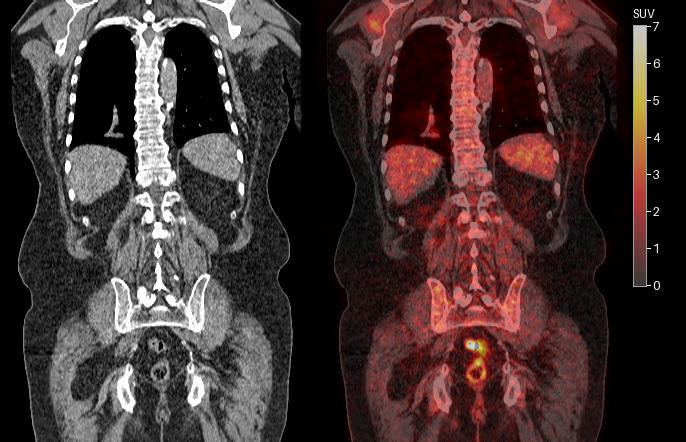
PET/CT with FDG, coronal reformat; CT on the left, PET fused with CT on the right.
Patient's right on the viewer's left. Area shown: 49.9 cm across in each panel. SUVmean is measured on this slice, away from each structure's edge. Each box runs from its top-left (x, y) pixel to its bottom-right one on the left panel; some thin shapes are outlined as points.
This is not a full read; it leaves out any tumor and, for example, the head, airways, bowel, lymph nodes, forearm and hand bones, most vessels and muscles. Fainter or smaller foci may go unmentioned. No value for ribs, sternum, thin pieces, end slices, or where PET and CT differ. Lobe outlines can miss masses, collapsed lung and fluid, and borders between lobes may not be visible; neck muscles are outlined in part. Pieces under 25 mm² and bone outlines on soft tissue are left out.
The plane lies in the back part of the trunk.
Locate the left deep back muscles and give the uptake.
At (163, 223) to (206, 284) and (152, 0) to (171, 18); SUVmean 1.3.
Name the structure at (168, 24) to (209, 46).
Left upper lobe, SUVmean 0.5.
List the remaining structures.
Spleen: (182, 133) to (239, 179); SUVmean 2.4
Right ribs: (96, 17) to (126, 27) and (132, 36) to (137, 42) and (80, 41) to (85, 48) and (75, 56) to (81, 66) and (71, 75) to (76, 85) and (70, 94) to (75, 104) and (68, 112) to (73, 123) and (66, 135) to (70, 145) and (65, 161) to (69, 171) and (136, 176) to (138, 181) and (69, 189) to (73, 199) and (83, 217) to (87, 224)
Right ilium: (112, 277) to (131, 332); SUVmean 2.7
Right lower lobe: (70, 52) to (134, 177); SUVmean 0.6
Right upper lobe: (80, 26) to (133, 80); SUVmean 0.6
Left lower lobe: (164, 36) to (229, 147); SUVmean 0.6
Left gluteus maximus: (225, 315) to (269, 441); SUVmean 0.6
Aorta: (160, 60) to (176, 108); SUVmean 1.6
Right deep back muscles: (113, 223) to (153, 287) and (122, 0) to (145, 20); SUVmean 1.1
Right gluteus maximus: (54, 318) to (95, 441); SUVmean 0.8
Right hip bone: (115, 363) to (134, 411); SUVmean 1.4
Left hip bone: (188, 363) to (203, 405); SUVmean 1.2
Left ribs: (168, 19) to (203, 27) and (159, 36) to (163, 44) and (210, 36) to (217, 44) and (214, 51) to (221, 59) and (218, 66) to (224, 76) and (222, 82) to (228, 93) and (225, 101) to (229, 111) and (230, 122) to (236, 134) and (237, 150) to (242, 162) and (172, 172) to (174, 181) and (239, 182) to (243, 194) and (230, 210) to (234, 218)
Right scapula: outline (65, 0) (72, 0) (78, 6) (82, 4) (89, 5) (77, 10) (69, 22) (64, 51) (62, 55) (58, 55) (55, 51) (57, 41) (66, 35) (67, 24) (73, 16) (73, 9); SUVmean 1.2
Sacrum: (129, 296) to (189, 329) and (138, 294) to (154, 306); SUVmean 1.9
Left ilium: (186, 273) to (208, 330); SUVmean 2.4
Liver: (70, 146) to (125, 203); SUVmean 2.0
Right gluteus medius: (89, 283) to (114, 332); SUVmean 1.2
Vertebrae (parts of 17 levels): (145, 0) to (150, 3) and (143, 11) to (154, 21) and (126, 17) to (146, 33) and (152, 19) to (170, 31) and (138, 34) to (158, 55) and (136, 56) to (157, 70) and (135, 71) to (157, 85) and (135, 86) to (161, 102) and (134, 101) to (162, 117) and (134, 116) to (163, 134) and (133, 133) to (167, 151) and (138, 148) to (168, 169) and (141, 169) to (170, 186) and (162, 191) to (178, 207) and (135, 193) to (152, 207) and (150, 210) to (152, 220) and (141, 210) to (149, 222) and (165, 210) to (173, 222) and (163, 212) to (165, 218) and (179, 217) to (184, 222) and (153, 223) to (166, 237) and (155, 243) to (160, 257) and (155, 264) to (160, 276) and (154, 277) to (164, 289) and (141, 287) to (145, 295); SUVmean 2.1
Left scapula: outline (203, 0) (215, 2) (216, 4) (221, 4) (224, 0) (234, 0) (229, 11) (229, 20) (232, 24) (238, 24) (239, 26) (236, 36) (233, 38) (230, 36) (224, 11) (208, 5); SUVmean 1.3
Left gluteus medius: (205, 281) to (231, 344); SUVmean 1.0
A focus of increased uptake lies at the level of the lower neck or upper chest, 14 cm right of the midline, at (55, 21) to (62, 31); peak SUV 3.8 in this picture.
There is also increased uptake at (150, 341) to (168, 353), (159, 358) to (164, 364) and (165, 371) to (168, 375) (brightest of these: peak above SUV 7, the top of the scale), outside the named organs.